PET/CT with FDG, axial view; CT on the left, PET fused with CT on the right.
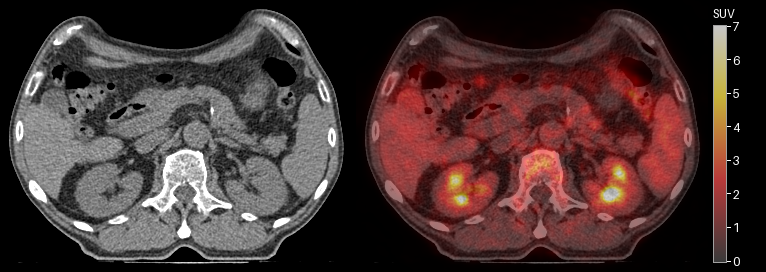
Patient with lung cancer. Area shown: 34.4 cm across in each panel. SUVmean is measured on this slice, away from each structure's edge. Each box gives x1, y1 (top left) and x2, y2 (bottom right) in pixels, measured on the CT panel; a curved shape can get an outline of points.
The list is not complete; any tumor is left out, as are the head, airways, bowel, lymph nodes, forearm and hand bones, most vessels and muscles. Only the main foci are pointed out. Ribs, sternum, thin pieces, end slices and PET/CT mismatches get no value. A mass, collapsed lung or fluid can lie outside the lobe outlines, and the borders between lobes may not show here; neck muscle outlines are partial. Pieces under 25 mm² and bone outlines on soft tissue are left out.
Abdominal level.
Left adrenal gland at x1=219 y1=136 x2=240 y2=146. The gallbladder is at x1=41 y1=89 x2=67 y2=114, SUVmean about 2.4. Left kidney, x1=225 y1=156 x2=286 y2=214, SUVmean about 3.0. Right kidney, x1=75 y1=164 x2=143 y2=217, SUVmean about 2.8. Liver x1=24 y1=102 x2=121 y2=198 and x1=87 y1=56 x2=123 y2=68: SUVmean about 1.9. Pancreas outline 196,86 211,87 231,101 235,114 243,122 242,133 255,136 258,142 265,136 284,136 284,148 277,154 266,149 259,151 245,143 247,138 241,132 224,131 213,118 215,107 207,98 175,105 166,120 154,126 145,125 141,116 159,96 179,87 194,89: SUVmean about 1.5. Spleen x1=281 y1=95 x2=326 y2=197: SUVmean about 2.2. Stomach: x1=245 y1=78 x2=268 y2=108. The aorta is at x1=182 y1=119 x2=209 y2=145, SUVmean about 1.7. Inferior vena cava, x1=135 y1=130 x2=163 y2=152, SUVmean about 1.1. Portal and splenic vein at x1=121 y1=119 x2=144 y2=132. The left deep back muscles are at x1=192 y1=210 x2=261 y2=248, SUVmean about 1.0. The right deep back muscles are at x1=102 y1=213 x2=177 y2=246, SUVmean about 1.0. Left psoas at x1=213 y1=176 x2=217 y2=189. The right psoas is at x1=153 y1=181 x2=157 y2=188. Vertebrae (parts of two levels), outline 179,150 201,153 206,170 204,188 213,198 226,202 231,208 216,206 205,214 193,200 198,192 189,183 181,183 172,190 175,200 163,212 152,205 142,205 162,191 165,159 and x1=178 y1=221 x2=189 y2=237, SUVmean about 2.4. Right ribs at x1=27 y1=72 x2=41 y2=94 and x1=16 y1=121 x2=21 y2=138 and x1=30 y1=181 x2=44 y2=200 and x1=108 y1=216 x2=126 y2=223 and x1=75 y1=221 x2=90 y2=229. Left ribs: x1=318 y1=81 x2=329 y2=100 and x1=329 y1=129 x2=334 y2=145 and x1=315 y1=181 x2=326 y2=197 and x1=242 y1=213 x2=255 y2=220 and x1=273 y1=218 x2=289 y2=226.
Increased uptake in or close to the left kidney lies at x1=244 y1=185 x2=266 y2=202 and x1=257 y1=166 x2=269 y2=180; highest among them: peak over SUV 7, where the scale ends. On PET there is increased uptake at x1=94 y1=174 x2=105 y2=188 and x1=98 y1=192 x2=111 y2=205, in or next to the right kidney (highest among them: peak over SUV 7, where the scale ends).